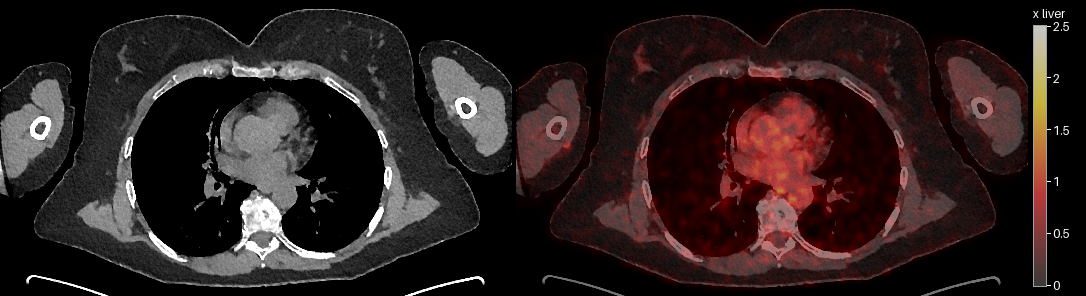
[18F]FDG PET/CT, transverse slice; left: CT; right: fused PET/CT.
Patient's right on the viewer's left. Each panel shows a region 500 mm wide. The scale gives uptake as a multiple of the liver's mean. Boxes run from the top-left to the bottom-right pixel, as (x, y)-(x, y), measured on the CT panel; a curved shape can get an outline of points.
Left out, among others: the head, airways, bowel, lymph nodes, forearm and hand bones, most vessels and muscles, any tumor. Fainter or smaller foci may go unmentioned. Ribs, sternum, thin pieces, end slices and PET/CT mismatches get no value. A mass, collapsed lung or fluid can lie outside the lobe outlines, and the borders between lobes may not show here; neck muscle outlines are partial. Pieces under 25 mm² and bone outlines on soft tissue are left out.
Chest.
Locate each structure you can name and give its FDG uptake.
Lower lobe of the left lung (282, 157)-(384, 251): about 0.2 x liver. Lower lobe of the right lung, (135, 179)-(254, 256) and (213, 174)-(228, 181), about 0.2 x liver. Middle lobe of the right lung, (150, 93)-(240, 178), about 0.2 x liver. Upper lobe of the left lung, (267, 79)-(381, 173), about 0.2 x liver. Upper lobe of the right lung, outline (199, 77) (258, 77) (268, 87) (241, 99) (223, 92) (179, 93) (170, 98) (149, 126) (149, 152) (160, 178) (133, 187) (133, 139) (150, 106) (170, 88), about 0.2 x liver. Left atrium (240, 154)-(287, 182): about 0.9 x liver. Right atrium, (218, 111)-(236, 146), about 0.8 x liver. Aorta, (235, 116)-(278, 152) and (273, 183)-(297, 208), about 0.9 x liver. Right ventricular outflow tract where it becomes the main pulmonary artery, (263, 98)-(297, 131), about 0.7 x liver. The left paraspinal muscles are at (268, 251)-(303, 267), about 0.4 x liver. The right paraspinal muscles are at (221, 251)-(257, 268), about 0.4 x liver. Left humerus, (456, 97)-(476, 118), about 0.3 x liver. The right humerus is at (29, 116)-(49, 139), about 0.3 x liver. The sternum is at (231, 65)-(272, 76). Vertebrae (parts of two levels): (241, 197)-(278, 233) and (269, 237)-(278, 245) and (247, 240)-(257, 245) and (247, 246)-(275, 259). Right ribs: (152, 84)-(170, 100) and (124, 138)-(133, 159) and (127, 181)-(136, 208) and (236, 229)-(247, 248) and (151, 234)-(188, 260). The left ribs are at (328, 80)-(359, 103) and (378, 131)-(387, 148) and (385, 167)-(390, 190) and (366, 208)-(382, 236) and outline (279, 228) (282, 234) (295, 246) (306, 251) (330, 256) (314, 257) (298, 254) (278, 238) (277, 231).